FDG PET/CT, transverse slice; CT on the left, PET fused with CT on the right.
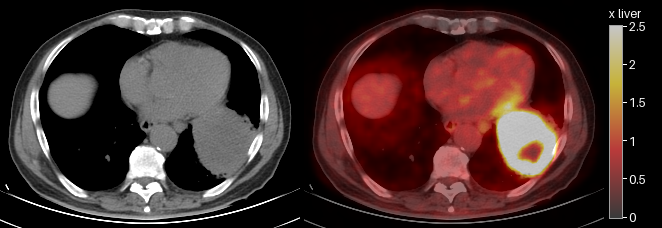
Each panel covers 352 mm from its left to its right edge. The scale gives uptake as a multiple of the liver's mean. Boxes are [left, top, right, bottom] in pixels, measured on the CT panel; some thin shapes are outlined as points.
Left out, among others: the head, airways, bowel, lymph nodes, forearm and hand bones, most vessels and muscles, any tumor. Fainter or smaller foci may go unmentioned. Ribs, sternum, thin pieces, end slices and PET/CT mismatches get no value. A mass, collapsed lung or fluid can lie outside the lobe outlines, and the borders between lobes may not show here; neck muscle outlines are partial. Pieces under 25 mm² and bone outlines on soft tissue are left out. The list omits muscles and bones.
Lower chest and upper abdomen.
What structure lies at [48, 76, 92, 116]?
Liver, mean uptake on this slice 0.9 times the whole liver's mean.
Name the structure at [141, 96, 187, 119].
Left atrium, mean uptake 0.7 times the liver's.
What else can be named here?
Left upper lobe: outline 202,30 234,42 250,59 259,85 259,116 250,112 244,100 229,93 233,82 233,63 229,55 209,41 189,35 190,32; mean uptake 0.3 times the liver's
Aorta: [149, 124, 177, 152]; mean uptake 0.8 times the liver's
Left lower lobe: [165, 127, 219, 190]; mean uptake 0.5 times the liver's
Right atrium: [118, 57, 149, 103]; mean uptake 0.7 times the liver's
Right ventricle: [144, 41, 197, 74]; mean uptake 0.6 times the liver's
Myocardium: outline 204,47 215,48 225,55 229,73 216,102 201,113 191,114 188,111 201,105 213,92 221,72 219,60 210,53 201,53 190,62 182,76 170,79 168,75 185,56; peak uptake 2.4 times the liver's mean
Right middle lobe: [44, 26, 148, 95]; mean uptake 0.3 times the liver's
Right lower lobe: [39, 83, 145, 190]; mean uptake 0.4 times the liver's
Left ventricle: [164, 54, 220, 110]; mean uptake 0.9 times the liver's
Increased uptake in the chest, left of the midline, next to the left lower lobe covers [192, 103, 251, 174] (peak above 2.5 times the liver's mean, the top of the scale).